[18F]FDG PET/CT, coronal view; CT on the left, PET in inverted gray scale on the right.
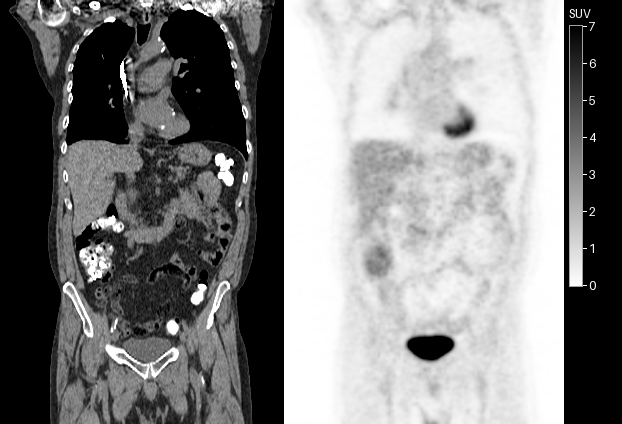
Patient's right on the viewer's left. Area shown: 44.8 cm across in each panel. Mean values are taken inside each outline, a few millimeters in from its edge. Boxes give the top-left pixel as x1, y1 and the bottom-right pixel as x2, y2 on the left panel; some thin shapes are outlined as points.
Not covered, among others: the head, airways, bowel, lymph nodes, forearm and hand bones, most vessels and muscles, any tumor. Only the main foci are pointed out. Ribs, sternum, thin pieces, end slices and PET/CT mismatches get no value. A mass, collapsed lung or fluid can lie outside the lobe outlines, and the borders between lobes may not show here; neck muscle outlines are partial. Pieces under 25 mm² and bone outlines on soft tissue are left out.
The plane lies in the middle of the trunk.
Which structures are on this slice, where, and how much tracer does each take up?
| Structure | Location | Uptake |
|---|---|---|
| urinary bladder | x1=123 y1=336 x2=170 y2=361 | peak above SUV 7, the top of the scale |
| liver | x1=66 y1=141 x2=142 y2=235 | SUVmean 2.4 |
| left lower lobe | x1=169 y1=105 x2=247 y2=158 | SUVmean 0.3 |
| right lower lobe | x1=67 y1=120 x2=126 y2=143 | SUVmean 0.3 |
| right middle lobe | x1=67 y1=96 x2=123 y2=138 | SUVmean 0.3 |
| left upper lobe | x1=160 y1=9 x2=238 y2=123 | SUVmean 0.4 |
| right upper lobe | x1=72 y1=21 x2=133 y2=100 | SUVmean 0.4 |
| pancreas | x1=169 y1=165 x2=187 y2=179 and x1=128 y1=214 x2=135 y2=222 | SUVmean 1.8 |
| stomach | x1=177 y1=143 x2=211 y2=164 | SUVmean 2.2 |
| myocardium | x1=159 y1=113 x2=190 y2=138 | SUVmean 5.2 |
| left atrium | x1=134 y1=98 x2=172 y2=128 | SUVmean 1.6 |
| right atrium | x1=129 y1=120 x2=142 y2=132 | SUVmean 1.2 |
| left ventricle | x1=160 y1=114 x2=178 y2=130 | SUVmean 3.8 |
| aorta | x1=141 y1=41 x2=164 y2=57 | SUVmean 1.7 |
| left external iliac artery | x1=182 y1=321 x2=187 y2=329 | - |
| right external iliac artery | x1=110 y1=319 x2=116 y2=331 | - |
| left external iliac or femoral vein | x1=180 y1=330 x2=185 y2=342 | - |
| right external iliac or femoral vein | x1=111 y1=328 x2=118 y2=340 | - |
| inferior vena cava | x1=122 y1=129 x2=142 y2=160 and x1=125 y1=169 x2=135 y2=200 | SUVmean 1.4 |
| portal and splenic vein | x1=168 y1=174 x2=175 y2=181 | - |
| pulmonary artery | x1=138 y1=60 x2=170 y2=91 | SUVmean 1.5 |
| right gluteus medius | x1=63 y1=315 x2=67 y2=327 | - |
| left gluteus minimus | x1=219 y1=296 x2=226 y2=309 | - |
| right gluteus minimus | x1=67 y1=298 x2=78 y2=333 | SUVmean 0.8 |
| left iliopsoas | x1=185 y1=295 x2=215 y2=369 | SUVmean 1.0 |
| right iliopsoas | x1=82 y1=302 x2=108 y2=380 | SUVmean 1.0 |
| left pubic bone | x1=150 y1=347 x2=178 y2=378 | SUVmean 1.2 |
| left ilium | outline 223,280 228,281 229,288 220,298 217,309 212,315 212,322 207,329 207,319 213,307 216,289 220,281 | SUVmean 1.1 |
| right pubic bone | outline 106,343 123,349 127,355 141,364 147,364 146,378 143,378 126,363 118,363 113,359 106,352 | SUVmean 1.3 |
| right ilium | outline 66,281 72,283 88,315 91,331 93,332 91,337 87,337 83,329 83,321 72,298 63,292 62,287 | SUVmean 1.1 |
| right clavicle | x1=90 y1=2 x2=99 y2=10 | - |
| right humerus | x1=38 y1=0 x2=64 y2=25 | SUVmean 0.5 |
| right scapula | x1=73 y1=8 x2=78 y2=12 | - |
| vertebra | x1=141 y1=4 x2=151 y2=7 | - |
| right ribs | x1=104 y1=17 x2=114 y2=22 and x1=84 y1=30 x2=91 y2=35 and x1=73 y1=45 x2=77 y2=53 and x1=68 y1=64 x2=72 y2=70 and x1=67 y1=81 x2=71 y2=91 and x1=68 y1=94 x2=72 y2=104 and x1=63 y1=116 x2=68 y2=128 and x1=61 y1=143 x2=65 y2=153 and x1=63 y1=171 x2=66 y2=181 and x1=64 y1=199 x2=71 y2=207 | - |
| left ribs | x1=181 y1=4 x2=191 y2=8 and x1=204 y1=11 x2=213 y2=16 and x1=220 y1=24 x2=226 y2=31 and x1=227 y1=41 x2=231 y2=48 and x1=230 y1=62 x2=236 y2=68 and x1=235 y1=81 x2=238 y2=89 and x1=242 y1=105 x2=247 y2=117 and x1=246 y1=141 x2=250 y2=151 and x1=243 y1=171 x2=247 y2=183 | - |